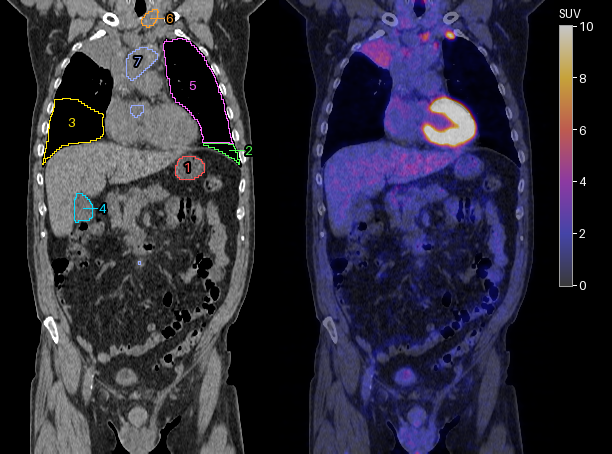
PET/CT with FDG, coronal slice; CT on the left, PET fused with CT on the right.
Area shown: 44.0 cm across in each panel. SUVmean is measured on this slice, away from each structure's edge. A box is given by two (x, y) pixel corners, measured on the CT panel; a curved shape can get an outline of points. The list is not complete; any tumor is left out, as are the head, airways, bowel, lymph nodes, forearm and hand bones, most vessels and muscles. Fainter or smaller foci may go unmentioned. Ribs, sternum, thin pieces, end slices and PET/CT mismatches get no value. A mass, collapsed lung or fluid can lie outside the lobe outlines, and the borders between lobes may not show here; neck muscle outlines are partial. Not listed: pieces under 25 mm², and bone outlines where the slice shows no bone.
The plane lies in the middle of the trunk.
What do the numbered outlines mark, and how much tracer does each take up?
1: stomach with its contents, mean SUV 2.0
2: lower lobe of the left lung
3: lower lobe of the right lung, mean SUV 0.3
4: gallbladder, mean SUV 1.3
5: upper lobe of the left lung, mean SUV 0.5
6: left lobe of the thyroid, mean SUV 2.1
7: aorta, mean SUV 2.0
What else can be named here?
Bladder: (115, 368)-(136, 384); SUV up to 3.4 here
Liver: (45, 143)-(178, 235); mean SUV 2.4
Middle lobe of the right lung: (55, 68)-(110, 113); mean SUV 0.5
Upper lobe of the right lung: outline (76, 53) (84, 54) (99, 68) (107, 69) (111, 85) (103, 83) (102, 73) (98, 70) (77, 67) (68, 68) (67, 66) (72, 56); mean SUV 0.6
Pancreas: outline (149, 186) (160, 186) (168, 194) (162, 200) (156, 200) (155, 202) (149, 202) (145, 198) (141, 201) (141, 205) (134, 216) (135, 224) (139, 229) (138, 234) (128, 243) (125, 237) (128, 231) (123, 230) (120, 226) (111, 226) (111, 218) (117, 218) (123, 213) (123, 203) (119, 198) (120, 195) (127, 193) (130, 188) (141, 191); mean SUV 1.4
Right lobe of the thyroid: (128, 11)-(140, 25)
Heart muscle: outline (163, 101) (178, 103) (192, 116) (198, 126) (198, 136) (195, 142) (183, 149) (163, 149) (145, 140) (142, 124) (156, 139) (164, 143) (183, 143) (191, 136) (191, 124) (182, 113) (174, 108) (159, 108) (158, 110) (154, 108) (155, 105); mean SUV 9.6
Right atrium: (104, 98)-(141, 143); mean SUV 2.1
Left ventricle: (142, 109)-(191, 143); mean SUV 8.9
Right external iliac or femoral artery: (83, 368)-(92, 397); mean SUV 1.6
Portal or splenic vein: (107, 173)-(113, 175) and (142, 199)-(146, 203) and (128, 199)-(132, 202)
Pulmonary artery: (134, 71)-(160, 95); mean SUV 1.8
Left iliopsoas muscle: (207, 355)-(210, 361)
Right iliopsoas muscle: (59, 338)-(81, 391); mean SUV 0.7
Right iliac bone: (43, 315)-(58, 342); mean SUV 0.6
Left clavicle: (164, 11)-(177, 23); mean SUV 0.7
Right clavicle: (103, 13)-(118, 25); mean SUV 0.9
Right ribs: (90, 30)-(104, 40) and (72, 43)-(80, 50) and (62, 60)-(69, 67) and (54, 79)-(59, 87) and (48, 103)-(52, 113) and (42, 122)-(47, 134) and (38, 144)-(43, 155) and (37, 174)-(42, 185) and (38, 203)-(45, 213)
Left ribs: (175, 30)-(188, 38) and (199, 47)-(206, 55) and (211, 64)-(218, 74) and (219, 84)-(224, 95) and (226, 107)-(232, 119) and (232, 131)-(237, 140) and (238, 152)-(244, 162) and (240, 180)-(244, 190) and (236, 206)-(243, 218)
A focus of increased uptake lies in the chest, left of the midline, next to the upper lobe of the left lung and a left rib, at (164, 28)-(176, 40); peak above the display maximum of SUV 10. There is a focus of increased uptake in the chest, near the midline (SUV up to 6.2 here), at (139, 32)-(151, 42). A focus of increased uptake lies in the chest, right of the midline, next to the upper lobe of the right lung, at (82, 39)-(114, 67); SUV up to 5.1 here. There is a focus of increased uptake in the lower neck, near the midline (SUV up to 4.9 here), at (142, 0)-(147, 3). A focus of increased uptake lies in the chest, left of the midline, at (156, 94)-(163, 97); SUV up to 4.9 here. There is a focus of increased uptake in the chest, left of the midline (SUV up to 4.7 here), at (154, 41)-(158, 48).